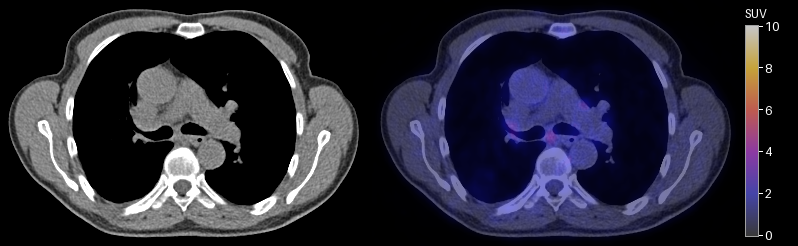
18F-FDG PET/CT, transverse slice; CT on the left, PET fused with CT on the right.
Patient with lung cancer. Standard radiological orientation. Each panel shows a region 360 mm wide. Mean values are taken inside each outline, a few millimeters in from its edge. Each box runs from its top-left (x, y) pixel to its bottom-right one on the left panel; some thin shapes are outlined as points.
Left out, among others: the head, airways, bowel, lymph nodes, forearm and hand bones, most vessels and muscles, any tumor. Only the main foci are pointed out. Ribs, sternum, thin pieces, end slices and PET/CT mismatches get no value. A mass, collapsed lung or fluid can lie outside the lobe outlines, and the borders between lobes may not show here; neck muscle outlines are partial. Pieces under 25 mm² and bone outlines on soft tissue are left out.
Chest.
On this slice:
Lower lobe of the left lung: (205, 140) to (294, 204); mean SUV 0.5
Lower lobe of the right lung: outline (161, 141) (170, 141) (172, 147) (164, 155) (157, 181) (146, 193) (129, 201) (113, 202) (97, 193) (90, 184) (104, 182) (140, 165); mean SUV 0.8
Upper lobe of the left lung: (171, 32) to (295, 144); mean SUV 0.5
Upper lobe of the right lung: (73, 32) to (181, 184); mean SUV 0.6
Aorta: (138, 66) to (177, 102) and (198, 140) to (224, 168); mean SUV 1.6
Pulmonary artery: (161, 78) to (238, 140); mean SUV 1.6
Left paraspinal muscles: (188, 203) to (221, 221); mean SUV 1.0
Right paraspinal muscles: (148, 202) to (180, 221); mean SUV 1.2
Left scapula: outline (324, 130) (329, 133) (329, 139) (318, 154) (313, 172) (292, 200) (288, 202) (288, 194) (299, 186) (310, 172) (318, 148) (318, 135)
Right scapula: outline (43, 120) (47, 122) (51, 133) (53, 158) (58, 167) (77, 184) (76, 189) (68, 185) (52, 161) (50, 143) (38, 128) (38, 123)
Sternum: (177, 23) to (203, 37)
Vertebrae (parts of two levels): outline (181, 148) (192, 152) (193, 157) (197, 160) (197, 171) (194, 171) (194, 166) (181, 156) (173, 157) (165, 165) (168, 155) and outline (170, 177) (193, 177) (198, 193) (187, 194) (193, 185) (186, 177) (179, 177) (172, 183) (172, 188) (177, 194) (168, 194) (160, 205) (153, 207) (154, 203) (167, 190) and (174, 197) to (192, 210) and (199, 197) to (213, 207)
Right ribs: (87, 35) to (117, 64) and (67, 98) to (73, 119) and (68, 138) to (76, 156) and outline (162, 175) (166, 178) (166, 186) (162, 192) (145, 209) (128, 214) (127, 209) (149, 194) and (79, 177) to (93, 201)
Left ribs: (282, 63) to (295, 87) and (296, 114) to (301, 134) and (288, 155) to (297, 176) and (197, 174) to (225, 205) and (251, 197) to (275, 214)
Focal uptake in the chest, near the midline, at (174, 131) to (183, 142): SUV up to 3.3 here.